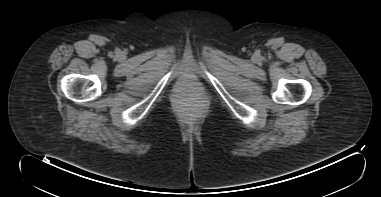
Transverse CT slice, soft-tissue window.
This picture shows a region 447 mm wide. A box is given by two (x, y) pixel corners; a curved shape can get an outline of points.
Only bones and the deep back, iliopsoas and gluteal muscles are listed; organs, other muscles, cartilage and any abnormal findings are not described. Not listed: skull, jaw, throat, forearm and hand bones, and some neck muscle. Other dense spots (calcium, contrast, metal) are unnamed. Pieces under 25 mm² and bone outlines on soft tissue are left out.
Pelvic level.
[{"structure": "left ischiopubic ramus and ischium", "location": "outline (203, 69) (229, 95) (256, 112) (252, 122) (245, 123) (235, 115)"}, {"structure": "right ischiopubic ramus and ischium", "location": "outline (170, 72) (141, 118) (133, 124) (127, 124) (123, 120) (123, 112) (146, 98)"}, {"structure": "left femur", "location": "(273, 78)-(311, 105)"}, {"structure": "right femur", "location": "(60, 73)-(100, 102)"}, {"structure": "left gluteus maximus", "location": "(237, 111)-(310, 155)"}, {"structure": "right gluteus maximus", "location": "(62, 106)-(144, 153)"}, {"structure": "left iliopsoas muscle", "location": "(270, 64)-(284, 79)"}, {"structure": "right iliopsoas muscle", "location": "(92, 59)-(105, 76)"}]